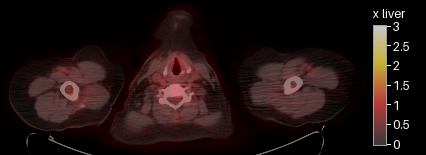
PET/CT with FDG, transverse slice; PET fused with CT.
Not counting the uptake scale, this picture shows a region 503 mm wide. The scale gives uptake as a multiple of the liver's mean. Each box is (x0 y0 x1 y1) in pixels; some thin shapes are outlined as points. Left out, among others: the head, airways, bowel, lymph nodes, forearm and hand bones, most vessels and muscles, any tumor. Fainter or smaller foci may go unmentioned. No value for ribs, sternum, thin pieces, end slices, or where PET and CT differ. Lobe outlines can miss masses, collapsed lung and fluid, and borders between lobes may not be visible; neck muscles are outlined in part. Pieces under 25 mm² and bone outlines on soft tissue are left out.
Level of the lower cervical spine.
The left deep back muscles (part) are at (180 105 195 118), mean uptake 0.3 times the liver's. The right deep back muscles (part) are at (153 105 170 119), mean uptake 0.3 times the liver's. Left humerus, (285 76 302 93), mean uptake 0.4 times the liver's. The right humerus is at (60 81 77 99), mean uptake 0.5 times the liver's. Cervical vertebra: (157 85 193 108).